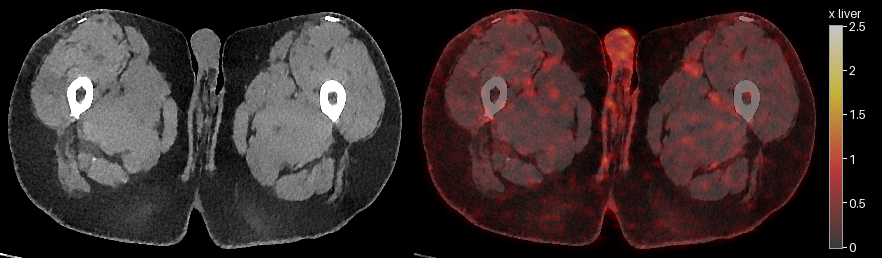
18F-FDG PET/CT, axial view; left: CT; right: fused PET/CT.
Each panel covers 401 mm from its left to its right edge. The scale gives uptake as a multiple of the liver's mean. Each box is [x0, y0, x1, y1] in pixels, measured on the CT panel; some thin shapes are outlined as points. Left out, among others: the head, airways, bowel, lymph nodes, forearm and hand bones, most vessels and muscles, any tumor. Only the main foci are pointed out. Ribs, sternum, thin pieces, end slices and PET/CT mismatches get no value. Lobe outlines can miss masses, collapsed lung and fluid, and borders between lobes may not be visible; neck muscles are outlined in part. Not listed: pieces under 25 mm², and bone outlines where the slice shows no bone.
Upper thighs.
Left femur [321, 79, 346, 121]: mean uptake 0.2 times the liver's. Right femur, [67, 76, 92, 118], mean uptake 0.1 times the liver's.